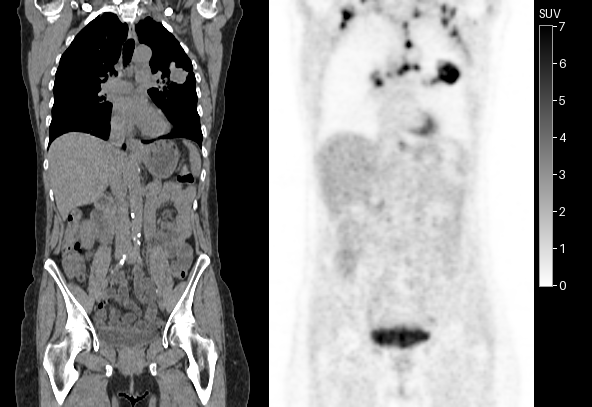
FDG PET/CT, coronal reformat; left: CT; right: PET, darker meaning more uptake.
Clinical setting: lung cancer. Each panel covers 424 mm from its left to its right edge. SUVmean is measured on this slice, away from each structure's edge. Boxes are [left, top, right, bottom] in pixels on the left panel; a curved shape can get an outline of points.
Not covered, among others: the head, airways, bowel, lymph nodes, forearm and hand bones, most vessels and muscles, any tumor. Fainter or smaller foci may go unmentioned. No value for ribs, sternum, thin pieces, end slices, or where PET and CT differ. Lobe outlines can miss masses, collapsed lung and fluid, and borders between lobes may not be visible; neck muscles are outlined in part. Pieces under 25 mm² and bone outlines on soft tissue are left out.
The plane lies in the middle of the trunk.
Urinary bladder, [98, 324, 155, 346], peak above SUV 7, the top of the scale. The right kidney is at [80, 221, 92, 239]. The liver is at [48, 133, 124, 218], SUVmean 1.9. The left lower lobe is at [158, 107, 202, 145] and [142, 141, 150, 143], SUVmean 0.3. Right lower lobe [48, 103, 110, 145]: SUVmean 0.3. Right middle lobe [53, 90, 110, 113]: SUVmean 0.3. Left upper lobe [136, 17, 196, 115]: SUVmean 0.4 away from the focus. Right upper lobe, [53, 13, 127, 91], SUVmean 0.4. Pancreas [148, 180, 161, 194]: SUVmean 1.6. Spleen [183, 141, 200, 175]: SUVmean 1.4. Stomach [137, 141, 178, 177]: SUVmean 1.5. Myocardium, [139, 109, 169, 138], SUVmean 2.7. Left atrium [114, 94, 150, 127]: SUVmean 1.0. The right atrium is at [111, 114, 126, 132], SUVmean 1.0. The left ventricle is at [142, 113, 160, 130], SUVmean 1.7. Aorta [126, 159, 141, 239] and [134, 47, 150, 61]: SUVmean 1.2. Left common iliac artery: [134, 246, 141, 262]. Left iliac artery: [156, 289, 160, 297]. Right iliac artery at outline 123,257 124,257 124,260 122,261 120,267 118,267 113,273 110,274 110,277 108,278 108,282 106,283 106,286 101,293 106,284 106,278 107,276 111,273 111,270 113,269 114,266 115,266. Left iliac vein at [126, 249, 135, 263] and [158, 300, 163, 308]. Right common iliac vein: [115, 251, 121, 260]. Right iliac vein at [96, 293, 101, 301]. The inferior vena cava is at [109, 176, 127, 239] and [109, 128, 124, 155], SUVmean 1.2. Pulmonary artery [107, 79, 131, 93] and [136, 71, 149, 82]: SUVmean 1.1. Left gluteus medius [203, 266, 218, 331]: SUVmean 0.9. The right gluteus medius is at [37, 272, 54, 346], SUVmean 0.9. The left gluteus minimus is at [192, 281, 207, 333], SUVmean 0.8. Right gluteus minimus [49, 285, 66, 342]: SUVmean 0.9. Left iliopsoas, [150, 248, 192, 310], SUVmean 1.0. Right iliopsoas outline 100,242 106,242 110,251 105,284 101,292 92,300 88,310 85,310 67,288 65,281 77,285 83,291 87,290 90,264 93,262 95,251: SUVmean 0.8. The left ilium and acetabulum are at outline 201,253 207,255 209,262 200,272 191,296 190,312 193,322 179,323 171,331 168,331 166,334 167,346 165,348 162,342 165,326 169,320 170,313 191,280, SUVmean 0.8. Left inferior pubic (ischiopubic) ramus at [149, 362, 155, 374]. The right ilium and acetabulum are at outline 46,259 53,261 66,288 85,311 97,339 96,350 93,348 93,339 91,337 87,337 79,329 67,329 68,313 64,294 56,279 46,269, SUVmean 0.9. The right inferior pubic (ischiopubic) ramus is at [106, 364, 111, 376]. Left clavicle: [165, 8, 171, 16]. Right clavicle at [82, 4, 90, 12]. Left femur [170, 323, 216, 404]: SUVmean 0.6. Right femur, [43, 326, 89, 404], SUVmean 0.6. Left humerus, [197, 0, 216, 18], SUVmean 0.3. The right humerus is at [34, 0, 63, 16], SUVmean 0.5. Right scapula: [46, 15, 58, 22] and [71, 2, 75, 5]. Vertebrae (parts of two levels) [113, 0, 121, 1] and [125, 0, 138, 7] and [142, 0, 150, 3] and [114, 2, 118, 3] and [120, 6, 136, 20]: SUVmean 1.1. The right ribs are at outline 103,6 113,6 117,9 117,12 114,12 113,10 103,10 102,12 96,14 92,20 84,23 92,13 98,11 and [65, 36, 73, 44] and [56, 54, 59, 63] and [51, 68, 55, 74] and [48, 81, 53, 89] and [49, 98, 53, 108] and [46, 116, 50, 127] and [45, 137, 47, 147] and [43, 159, 47, 168] and [49, 189, 52, 200]. Left ribs: [139, 9, 141, 14] and [162, 21, 171, 31] and [180, 43, 188, 53] and [192, 60, 196, 68] and [195, 73, 200, 82] and [196, 88, 200, 97] and [197, 105, 200, 115] and [201, 126, 205, 136] and [201, 146, 206, 155] and [201, 169, 204, 179] and [193, 199, 196, 209].
A focus of increased uptake lies in the left lung field, in or next to the left upper lobe, at [161, 62, 191, 83]; peak above SUV 7, the top of the scale. Focal uptake in the lower neck or upper chest, right of the midline, next to the right clavicle, at [70, 8, 86, 29]: peak above SUV 7, the top of the scale. Focal uptake in the chest, left of the midline, next to the left upper lobe and the aorta, at [135, 39, 143, 48]: peak above SUV 7, the top of the scale. Focal uptake in the chest, left of the midline, next to the left upper lobe and the pulmonary artery, at [125, 64, 150, 76]: peak above SUV 7, the top of the scale. There is a focus of increased uptake in the chest, right of the midline, next to the right upper lobe and the pulmonary artery (peak above SUV 7, the top of the scale), at [101, 71, 113, 85]. A focus of increased uptake lies in the lower neck or upper chest, left of the midline, at [171, 4, 186, 27]; peak SUV 5.5 in this picture.